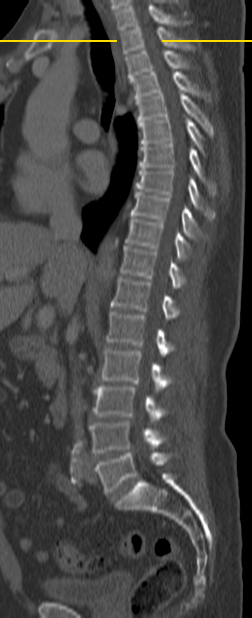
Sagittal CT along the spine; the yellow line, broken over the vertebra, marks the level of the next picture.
The slice is at T2.
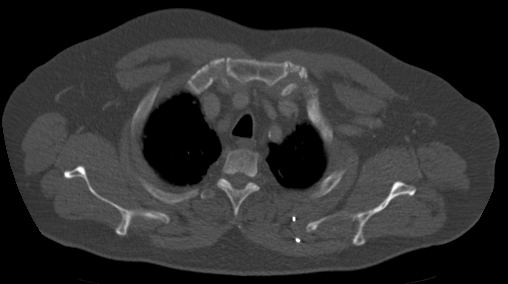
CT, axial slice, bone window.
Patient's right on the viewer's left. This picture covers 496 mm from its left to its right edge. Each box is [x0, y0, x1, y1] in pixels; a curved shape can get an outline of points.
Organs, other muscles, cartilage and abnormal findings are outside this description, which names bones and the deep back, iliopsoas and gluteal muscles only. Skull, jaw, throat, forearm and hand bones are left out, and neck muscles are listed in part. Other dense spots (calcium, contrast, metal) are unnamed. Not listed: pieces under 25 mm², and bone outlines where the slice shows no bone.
[{"structure": "T2 vertebra", "location": "[223, 148, 256, 176] and outline 218,182 230,184 237,190 242,190 248,184 257,185 259,189 249,193 240,202 235,213 231,199 225,190 217,186"}, {"structure": "part of T3", "location": "[201, 190, 213, 198] and [220, 179, 228, 183]"}, {"structure": "left 1st rib", "location": "outline 310,84 314,90 317,89 317,112 323,124 331,131 330,142 324,141 321,131 309,118 308,98 303,88 and [289, 62, 308, 81]"}, {"structure": "left 2nd rib", "location": "[312, 171, 344, 196]"}, {"structure": "right 1st rib", "location": "[186, 58, 226, 93]"}, {"structure": "right 2nd rib", "location": "outline 155,90 156,95 145,118 140,122 142,124 140,122 135,124 132,129 132,119 138,107"}, {"structure": "right 3rd rib", "location": "outline 143,182 155,190 167,194 183,194 195,190 196,193 179,201 167,203 165,199 158,198 149,192"}, {"structure": "sternum", "location": "[225, 57, 289, 84]"}, {"structure": "left clavicle", "location": "[281, 82, 297, 95]"}, {"structure": "left scapula", "location": "outline 396,181 413,186 414,193 393,198 382,211 370,217 363,227 363,243 352,241 358,223 351,219 326,221 313,230 307,230 309,222 324,215 336,215 345,208 366,210 376,206"}, {"structure": "right scapula", "location": "outline 80,165 84,167 91,186 102,197 130,210 163,212 168,219 136,216 124,234 117,233 121,220 118,210 93,194 81,177 64,176 66,170"}, {"structure": "left deep back muscles", "location": "[243, 196, 276, 227]"}, {"structure": "right deep back muscles", "location": "[195, 193, 230, 224]"}]